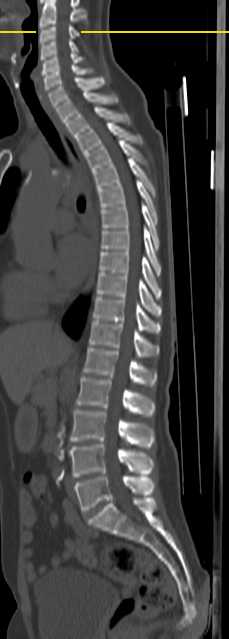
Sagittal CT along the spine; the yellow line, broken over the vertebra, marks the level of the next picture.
The slice is at C3.
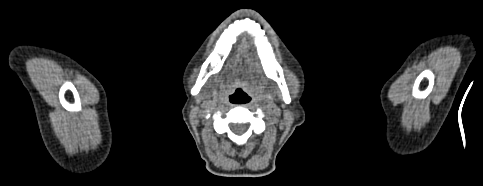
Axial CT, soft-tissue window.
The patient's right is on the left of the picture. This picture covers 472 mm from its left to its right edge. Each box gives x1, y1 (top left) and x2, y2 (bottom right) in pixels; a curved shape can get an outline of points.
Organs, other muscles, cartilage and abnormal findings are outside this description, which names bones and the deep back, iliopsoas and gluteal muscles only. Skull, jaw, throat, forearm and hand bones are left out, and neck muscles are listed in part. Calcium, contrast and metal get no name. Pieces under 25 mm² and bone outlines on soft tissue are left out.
The C3 vertebra is at x1=214 y1=107 x2=263 y2=143. Left humerus at x1=412 y1=69 x2=434 y2=98. Right humerus: x1=59 y1=81 x2=80 y2=111.